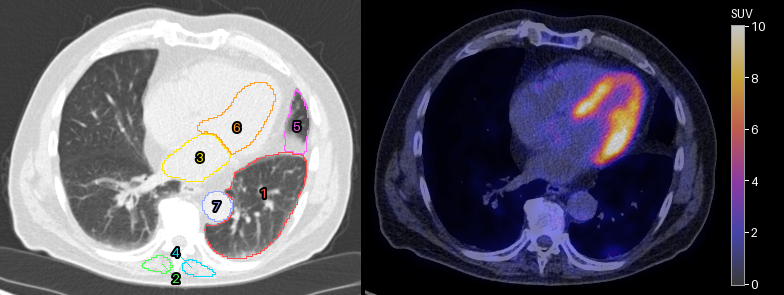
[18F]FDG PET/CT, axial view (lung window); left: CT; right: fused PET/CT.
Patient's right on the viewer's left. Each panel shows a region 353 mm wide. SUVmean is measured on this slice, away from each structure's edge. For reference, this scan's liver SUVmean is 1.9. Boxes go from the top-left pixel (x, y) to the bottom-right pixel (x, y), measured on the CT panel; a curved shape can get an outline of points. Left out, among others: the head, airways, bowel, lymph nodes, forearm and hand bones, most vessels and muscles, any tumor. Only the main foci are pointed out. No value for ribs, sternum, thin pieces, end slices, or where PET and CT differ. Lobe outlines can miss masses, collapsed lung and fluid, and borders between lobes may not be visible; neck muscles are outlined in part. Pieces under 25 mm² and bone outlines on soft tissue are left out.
The slice passes through the chest.
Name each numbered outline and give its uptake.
1: left lower lobe, SUVmean 0.7, well below the liver
2: right deep back muscles, SUVmean 1.0
3: left atrium, SUVmean 1.3, below the liver
4: left deep back muscles, SUVmean 0.8
5: left upper lobe, SUVmean 0.4, well below the liver
6: left ventricle, SUVmean 4.6, well above the liver
7: aorta, SUVmean 1.6, below the liver
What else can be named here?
Right lower lobe: (59, 152) to (180, 250); SUVmean 0.6, well below the liver
Right middle lobe: (57, 49) to (158, 165); SUVmean 0.3, well below the liver
Myocardium: outline (254, 72) (269, 75) (277, 82) (283, 94) (283, 104) (264, 147) (244, 161) (233, 162) (231, 155) (256, 139) (273, 110) (276, 94) (271, 85) (266, 81) (250, 82) (236, 92) (220, 114) (201, 121) (199, 117) (228, 85); SUVmean 7.8, well above the liver
Right atrium: (142, 83) to (192, 148); SUVmean 1.4, below the liver
Right ventricle: (174, 60) to (253, 116); SUVmean 1.7, similar to the liver
Sternum: (175, 28) to (215, 48)
Vertebrae (parts of two levels): (164, 203) to (198, 254) and (173, 255) to (181, 270)
Right ribs: (91, 43) to (109, 59) and (53, 92) to (63, 117) and (50, 132) to (56, 156) and (56, 178) to (66, 211) and outline (159, 230) (163, 233) (163, 240) (145, 258) (114, 259) (99, 253) (136, 251) (149, 244)
Left ribs: (274, 60) to (289, 74) and (310, 97) to (320, 124) and (310, 149) to (317, 170) and (288, 192) to (306, 231) and outline (200, 234) (206, 246) (227, 262) (256, 264) (235, 270) (210, 265) (196, 245)